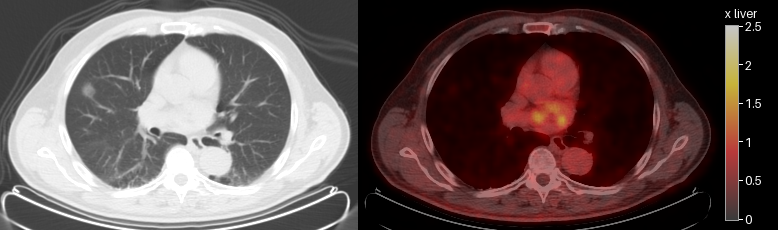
[18F]FDG PET/CT, axial slice (lung window); CT on the left, PET fused with CT on the right.
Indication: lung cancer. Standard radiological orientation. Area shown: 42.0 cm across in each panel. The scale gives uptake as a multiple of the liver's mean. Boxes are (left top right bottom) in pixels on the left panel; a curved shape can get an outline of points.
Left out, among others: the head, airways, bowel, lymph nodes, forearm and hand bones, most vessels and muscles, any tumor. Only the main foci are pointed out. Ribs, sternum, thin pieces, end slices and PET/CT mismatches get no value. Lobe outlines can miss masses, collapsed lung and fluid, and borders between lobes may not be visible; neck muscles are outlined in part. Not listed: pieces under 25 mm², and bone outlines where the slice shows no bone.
Thoracic level.
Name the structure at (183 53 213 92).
Pulmonary trunk, about 0.8 x liver.
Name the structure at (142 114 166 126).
Pulmonary artery.
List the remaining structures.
Left ribs: (262 45 286 72) and (291 105 297 131) and (273 151 288 174) and outline 196,170 218,184 253,187 255,191 246,194 216,193 196,178
Right paraspinal muscles: (144 190 177 207); about 0.4 x liver
Upper lobe of the right lung: (65 33 183 152); about 0.2 x liver
Left scapula: outline 320,136 324,136 325,140 319,148 309,153 292,171 276,178 280,173 289,170 302,158 308,152 312,142
Sternum: (161 22 191 34)
Vertebrae (parts of two levels): (167 149 192 173) and (166 173 197 188) and (166 185 187 200) and (196 188 205 193)
Upper lobe of the left lung: (185 33 291 130); about 0.2 x liver
Lower lobe of the left lung: (202 126 288 186); about 0.3 x liver
Right ribs: (64 55 87 94) and (60 127 70 153) and (74 165 95 185) and outline 164,171 166,172 165,179 154,188 135,195 118,195 123,191 150,184 159,178
Left atrium: (177 114 188 126)
Right atrium: (155 67 164 85)
Left paraspinal muscles: (186 192 218 208); about 0.4 x liver
Aorta: (199 147 231 175) and (162 74 190 99); about 0.7 x liver
Lower lobe of the right lung: (75 131 186 187); about 0.3 x liver
Right scapula: outline 44,147 53,153 57,162 71,179 86,184 90,190 77,185 67,178 52,158 41,156 38,151